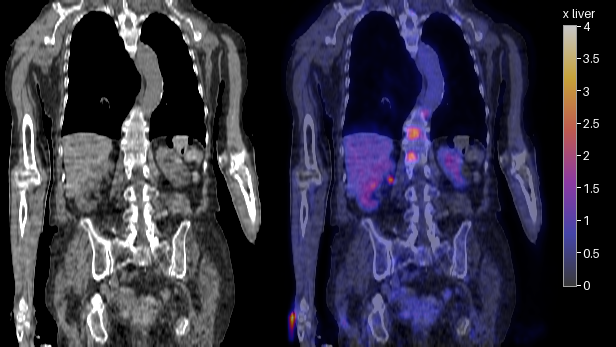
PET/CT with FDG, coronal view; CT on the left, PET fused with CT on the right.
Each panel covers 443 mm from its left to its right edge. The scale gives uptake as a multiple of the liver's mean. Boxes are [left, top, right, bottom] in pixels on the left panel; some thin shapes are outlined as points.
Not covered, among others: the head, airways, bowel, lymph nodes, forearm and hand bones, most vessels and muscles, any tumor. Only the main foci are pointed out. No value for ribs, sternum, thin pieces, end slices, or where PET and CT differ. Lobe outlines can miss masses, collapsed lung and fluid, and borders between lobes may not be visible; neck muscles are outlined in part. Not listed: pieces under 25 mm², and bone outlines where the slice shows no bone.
The plane lies in the back part of the trunk.
Outlined structures:
- Left kidney: [155, 147, 189, 187]; mean uptake 1.0 times the liver's
- Right kidney: outline 102,163 113,163 112,171 102,171 99,187 96,190 88,190 84,194 85,200 96,200 96,208 90,208 89,212 84,212 83,208 78,208 75,199 77,191 80,190 83,181 86,181 95,169 99,169; mean uptake 1.4 times the liver's
- Liver: [64, 134, 110, 196]; mean uptake on this slice 1.0 times the whole liver's mean
- Left lower lobe: [141, 19, 204, 146]; mean uptake 0.1 times the liver's
- Right lower lobe: [62, 47, 140, 137]; mean uptake 0.2 times the liver's
- Left upper lobe: [142, 13, 165, 27]
- Right upper lobe: [68, 13, 122, 83]; mean uptake 0.1 times the liver's
- Spleen: [174, 138, 177, 140]
- Aorta: [136, 44, 162, 115]; mean uptake 0.7 times the liver's
- Left deep back muscles: [128, 0, 143, 15]; mean uptake 0.5 times the liver's
- Right deep back muscles: [105, 0, 121, 15]; mean uptake 0.4 times the liver's
- Left gluteus maximus: [187, 253, 219, 346]; mean uptake 0.3 times the liver's
- Right gluteus maximus: outline 58,272 62,272 63,275 63,290 66,300 63,318 66,324 71,325 76,331 80,346 67,346 62,328 59,327 53,290 53,281; mean uptake 0.3 times the liver's
- Left gluteus medius: [187, 228, 201, 271]; mean uptake 0.3 times the liver's
- Right gluteus medius: [65, 228, 89, 287]; mean uptake 0.3 times the liver's
- Left psoas: [149, 156, 157, 177]
- Right psoas: [111, 156, 122, 193]; mean uptake 0.4 times the liver's
- Left ilium: [171, 222, 190, 277]; mean uptake 0.5 times the liver's
- Left ischium: [176, 319, 187, 337]
- Right ilium: [80, 219, 109, 280]; mean uptake 0.6 times the liver's
- Right hip bone: [87, 294, 107, 343]; mean uptake 0.4 times the liver's
- Sacrum: [108, 241, 170, 274]; mean uptake 0.5 times the liver's
- Left humerus: [230, 159, 234, 171] and [239, 150, 244, 162] and [221, 156, 225, 162]
- Right humerus: [15, 116, 39, 183]; mean uptake 0.2 times the liver's
- Left scapula: outline 166,0 172,0 171,5 174,9 176,9 176,12 179,13 180,16 184,16 185,19 190,19 193,30 198,31 198,33 201,34 200,40 195,40 189,22 187,21 186,24 184,18 179,18 179,16 174,12 174,9 171,8 170,5 167,5
- Right scapula: outline 53,3 60,3 62,9 77,6 78,3 81,3 81,5 80,8 75,8 74,12 70,12 63,21 59,22 53,34 53,43 45,43 45,38 52,37 56,22 59,21 59,13 53,8
- Vertebrae (parts of 12 levels): [123, 0, 127, 8] and [107, 6, 113, 15] and [118, 9, 135, 18] and [119, 19, 139, 33] and [123, 34, 137, 49] and [128, 50, 135, 55] and [125, 113, 146, 127] and [122, 128, 146, 143] and [122, 147, 146, 165] and [125, 166, 132, 177] and [143, 166, 148, 177] and [143, 184, 157, 199] and [124, 188, 133, 199] and [123, 203, 136, 221] and outline 147,203 150,203 155,213 162,213 163,209 165,213 165,215 160,215 159,218 154,218 153,215 151,216 149,230 144,218 144,209 and [112, 222, 135, 237] and [147, 222, 158, 240]; mean uptake 0.7 times the liver's away from the foci
- Right ribs: [100, 6, 107, 12] and [73, 16, 81, 24] and [116, 19, 118, 27] and [66, 34, 70, 43] and [64, 50, 69, 58] and [64, 63, 67, 71] and [64, 78, 67, 87] and [64, 94, 67, 105] and [60, 116, 63, 127] and [59, 147, 61, 155]
- Left ribs: [141, 13, 147, 18] and [170, 16, 179, 24] and [138, 28, 140, 33] and [182, 34, 188, 43] and [190, 50, 193, 58] and [193, 66, 197, 74] and [199, 84, 202, 96] and [204, 106, 207, 115] and [206, 131, 208, 143] and [204, 163, 206, 171]
On PET there is increased uptake at [107, 178, 111, 180], in or next to the right kidney (peak uptake 2.8 times the liver's mean).
There is a focus of increased uptake in or next to an elbow, forearm or hand (peak uptake 3.9 times the liver's mean), at [9, 313, 14, 327]. A focus of increased uptake lies in the spine, at [128, 128, 137, 137]; peak uptake 2.8 times the liver's mean. Focal uptake in the spine, at [128, 153, 133, 158]: peak uptake 2.5 times the liver's mean.